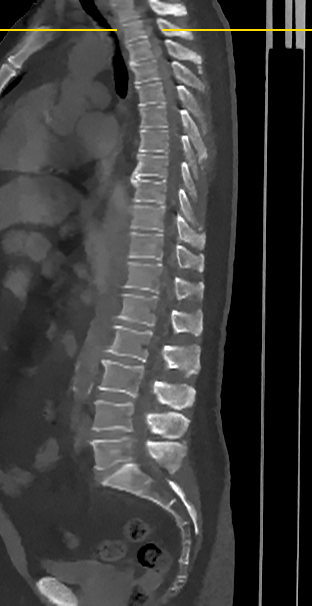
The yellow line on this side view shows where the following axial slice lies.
The slice is at T2.
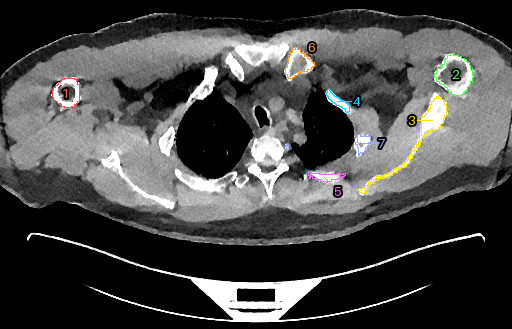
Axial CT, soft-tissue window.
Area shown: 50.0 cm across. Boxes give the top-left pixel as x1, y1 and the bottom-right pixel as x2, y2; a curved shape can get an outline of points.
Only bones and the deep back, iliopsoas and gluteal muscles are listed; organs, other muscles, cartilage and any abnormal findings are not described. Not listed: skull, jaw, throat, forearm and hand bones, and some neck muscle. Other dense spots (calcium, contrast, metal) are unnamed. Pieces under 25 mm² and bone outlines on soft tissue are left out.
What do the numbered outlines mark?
1: right humerus
2: left humerus
3: left scapula
4: left 1st rib
5: left 3rd rib
6: left clavicle
7: left 2nd rib
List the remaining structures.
T2 vertebra: x1=252 y1=136 x2=283 y2=161 and outline 281,165 286,165 287,169 272,184 271,200 269,200 264,184 254,173 250,172 249,168 260,170 262,174 271,174
Part of T3: x1=235 y1=174 x2=249 y2=187 and x1=250 y1=165 x2=258 y2=169
Right 1st rib: x1=189 y1=64 x2=216 y2=100
Right 2nd rib: x1=158 y1=125 x2=173 y2=153
Right 3rd rib: x1=174 y1=170 x2=235 y2=190
Sternum: x1=234 y1=43 x2=290 y2=64
Right clavicle: x1=226 y1=55 x2=243 y2=77
Right scapula: outline 112,151 117,154 125,177 135,187 149,196 166,199 171,202 172,207 166,207 141,195 117,170 107,169 103,159 108,158
Left deep back muscles: x1=275 y1=177 x2=305 y2=204
Right deep back muscles: x1=232 y1=179 x2=263 y2=205